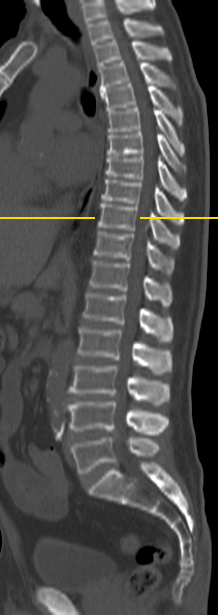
Sagittal CT along the spine; the yellow line, broken over the vertebra, marks the level of the next picture.
The slice is at T10.
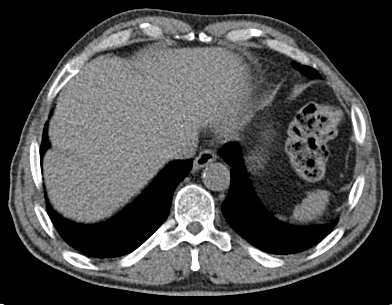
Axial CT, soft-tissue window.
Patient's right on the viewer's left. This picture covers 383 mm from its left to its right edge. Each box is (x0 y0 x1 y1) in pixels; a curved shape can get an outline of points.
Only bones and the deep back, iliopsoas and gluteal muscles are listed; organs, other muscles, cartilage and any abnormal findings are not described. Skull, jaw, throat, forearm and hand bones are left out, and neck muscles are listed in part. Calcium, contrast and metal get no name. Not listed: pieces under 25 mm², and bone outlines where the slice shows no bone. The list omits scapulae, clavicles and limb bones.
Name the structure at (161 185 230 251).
T10 vertebra.
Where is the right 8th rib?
At (35 204 51 235).
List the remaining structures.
Left 10th rib: (248 248 283 266)
Part of T9: (192 250 199 269)
Right 10th rib: outline 172,220 173,224 165,230 158,243 131,265 121,265 121,259 133,253
Left 9th rib: (309 229 343 257)
Right deep back muscles: (135 247 190 278)
Right 7th rib: (30 141 40 184)
Right 9th rib: (63 252 96 268)
Right 6th rib: (49 64 77 95)
Left deep back muscles: (200 246 256 278)
Left 8th rib: (351 176 363 208)
Left 7th rib: (352 105 363 140)